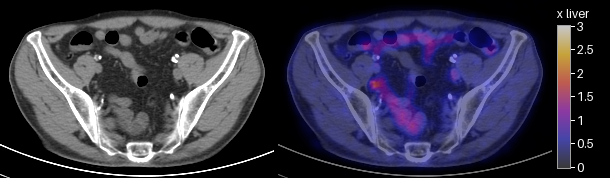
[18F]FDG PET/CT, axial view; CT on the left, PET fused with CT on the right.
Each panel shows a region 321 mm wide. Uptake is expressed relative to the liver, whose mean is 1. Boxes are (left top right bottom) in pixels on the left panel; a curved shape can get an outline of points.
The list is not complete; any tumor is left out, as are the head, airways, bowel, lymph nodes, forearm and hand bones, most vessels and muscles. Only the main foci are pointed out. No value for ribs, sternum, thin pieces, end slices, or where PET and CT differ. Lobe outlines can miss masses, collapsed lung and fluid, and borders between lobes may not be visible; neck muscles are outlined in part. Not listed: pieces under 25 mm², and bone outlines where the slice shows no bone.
Pelvis.
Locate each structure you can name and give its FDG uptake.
Left external iliac artery: (172 55 178 62). Right external iliac artery at (94 55 99 60). Left external iliac vein: (172 69 181 79). The right iliac vein is at (95 64 101 72). The left gluteus maximus is at outline 235,106 238,111 234,121 216,140 193,154 178,155 180,148 216,128, mean uptake 0.3 times the liver's. The right gluteus maximus is at outline 38,108 64,131 97,147 104,153 104,157 93,158 58,140 40,122 36,113, mean uptake 0.3 times the liver's. The left gluteus medius is at outline 249,53 253,54 257,64 254,81 241,96 225,107 210,127 200,128 206,110 241,71, mean uptake 0.4 times the liver's. The right gluteus medius is at outline 22,54 38,80 73,116 76,123 74,128 63,127 44,107 36,104 25,93 16,73 16,61, mean uptake 0.3 times the liver's. The left gluteus minimus is at outline 243,47 245,47 245,56 239,70 215,94 215,90 231,72. Right gluteus minimus: outline 30,47 43,72 61,97 39,78 29,58 28,49. The left iliopsoas is at (177 42 230 85), mean uptake 0.4 times the liver's. Right iliopsoas (48 51 96 87): mean uptake 0.4 times the liver's. Left ilium, outline 236,30 245,33 248,39 241,46 232,69 209,96 195,124 182,139 180,119 184,99 191,91 207,82 222,66 231,51 234,41 232,33, mean uptake 0.3 times the liver's. Right ilium outline 34,32 40,33 41,45 57,73 89,97 96,121 96,138 89,136 65,95 43,70 35,49 27,40: mean uptake 0.3 times the liver's. The sacrum is at outline 181,100 180,142 171,152 159,152 148,160 136,161 120,153 109,154 99,146 94,106 98,108 98,121 112,147 124,154 129,143 148,142 151,150 156,153 163,148 174,130 174,112, mean uptake 0.3 times the liver's.